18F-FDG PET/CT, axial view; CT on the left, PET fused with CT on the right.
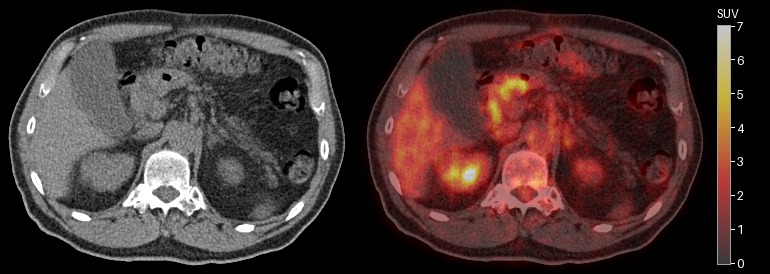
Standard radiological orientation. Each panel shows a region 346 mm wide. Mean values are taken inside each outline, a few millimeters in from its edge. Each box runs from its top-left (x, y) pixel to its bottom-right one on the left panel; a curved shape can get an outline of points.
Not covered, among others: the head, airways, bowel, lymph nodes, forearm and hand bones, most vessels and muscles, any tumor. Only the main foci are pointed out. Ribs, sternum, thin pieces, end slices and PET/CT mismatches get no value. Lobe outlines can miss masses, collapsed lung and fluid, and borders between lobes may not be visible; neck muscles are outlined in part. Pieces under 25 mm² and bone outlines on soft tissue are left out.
The slice passes through the abdomen.
On this slice:
- Left adrenal gland: (207, 126) to (222, 147)
- Right adrenal gland: (130, 134) to (143, 139)
- Gallbladder: (69, 45) to (122, 127); SUVmean about 0.5, well below the liver
- Left kidney: (218, 157) to (242, 184); SUVmean about 2.4, similar to the liver
- Right kidney: (81, 153) to (133, 190); SUVmean about 4.2, above the liver
- Liver: (32, 66) to (114, 196); SUVmean about 2.6
- Pancreas: outline (223, 113) (236, 116) (260, 149) (271, 153) (274, 162) (267, 162) (241, 147) (240, 139) (227, 129) and (266, 165) to (274, 179) and (149, 99) to (166, 110) and (190, 86) to (199, 90) and (198, 93) to (206, 98)
- Spleen: (255, 205) to (270, 216)
- Stomach: (141, 68) to (193, 92); SUVmean about 3.1; in or next to it: peak SUV 5.5 in this picture
- Aorta: (169, 120) to (200, 150); SUVmean about 2.4, similar to the liver
- Inferior vena cava: (138, 123) to (162, 136)
- Portal and splenic vein: (150, 102) to (168, 116) and (217, 123) to (228, 136)
- Left deep back muscles: (170, 214) to (242, 249); SUVmean about 0.7
- Right deep back muscles: (80, 213) to (159, 242); SUVmean about 0.8
- Vertebra: (137, 151) to (197, 215); SUVmean about 2.4
- Right ribs: (40, 85) to (48, 95) and (27, 116) to (34, 132) and (32, 171) to (42, 192) and (123, 186) to (142, 206) and (72, 213) to (89, 219)
- Left ribs: (315, 103) to (323, 110) and (321, 139) to (326, 158) and (190, 188) to (205, 209) and (286, 202) to (303, 219) and (237, 225) to (253, 230)
On PET there is increased uptake at (90, 165) to (119, 183), in or next to the right kidney (peak over SUV 7, where the scale ends).